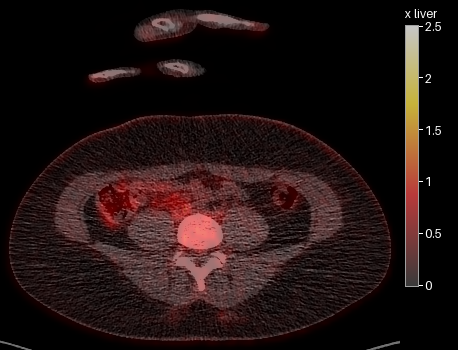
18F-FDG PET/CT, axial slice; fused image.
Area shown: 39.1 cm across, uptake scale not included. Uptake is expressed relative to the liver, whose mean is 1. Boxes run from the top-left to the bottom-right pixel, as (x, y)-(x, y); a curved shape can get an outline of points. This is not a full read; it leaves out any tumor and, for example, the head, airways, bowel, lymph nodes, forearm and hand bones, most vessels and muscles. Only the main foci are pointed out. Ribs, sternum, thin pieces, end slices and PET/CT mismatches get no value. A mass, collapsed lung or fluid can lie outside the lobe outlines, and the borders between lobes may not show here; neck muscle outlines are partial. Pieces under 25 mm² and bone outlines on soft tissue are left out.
The slice passes through the abdomen.
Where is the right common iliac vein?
At (174, 210)-(185, 219).
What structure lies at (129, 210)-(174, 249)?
Right psoas muscle, about 0.2 x liver.
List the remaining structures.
Vertebrae (parts of two levels): (177, 214)-(222, 249) and (214, 251)-(225, 262) and outline (180, 257) (186, 257) (197, 268) (202, 268) (213, 257) (219, 260) (220, 267) (212, 269) (202, 277) (203, 289) (200, 290) (191, 271) (185, 265) (177, 265); about 0.8 x liver
Right common iliac artery: (183, 203)-(193, 212)
Left common iliac artery: (215, 206)-(223, 215)
Left psoas muscle: (223, 208)-(265, 247); about 0.2 x liver
Right paraspinal muscles: (129, 262)-(194, 304); about 0.2 x liver
Left paraspinal muscles: (209, 260)-(270, 306); about 0.2 x liver
Left common iliac vein: (195, 206)-(217, 216)